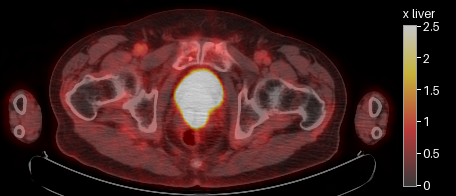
18F-FDG PET/CT, axial slice; PET fused with CT.
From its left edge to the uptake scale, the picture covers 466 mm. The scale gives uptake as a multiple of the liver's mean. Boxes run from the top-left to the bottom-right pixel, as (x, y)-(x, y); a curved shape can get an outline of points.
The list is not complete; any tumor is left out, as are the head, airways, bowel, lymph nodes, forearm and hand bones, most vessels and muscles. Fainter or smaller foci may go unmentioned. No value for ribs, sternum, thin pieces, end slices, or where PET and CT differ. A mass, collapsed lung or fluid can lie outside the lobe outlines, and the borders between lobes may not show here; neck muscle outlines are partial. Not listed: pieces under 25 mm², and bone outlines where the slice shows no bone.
Pelvis.
On this slice:
Urinary bladder: (184, 67)-(216, 89); peak above 2.5 times the liver's mean, the top of the scale
Left femoral artery: (265, 57)-(269, 62)
Right femoral artery: (134, 45)-(140, 52)
Left femoral vein: (254, 52)-(261, 61)
Right femoral vein: (139, 46)-(146, 53)
Left gluteus maximus: (211, 133)-(313, 175); mean uptake 0.4 times the liver's
Right gluteus maximus: (76, 122)-(178, 175); mean uptake 0.4 times the liver's
Left iliopsoas: (270, 60)-(296, 81); mean uptake 0.3 times the liver's
Right iliopsoas: (103, 50)-(131, 66); mean uptake 0.5 times the liver's
Left acetabulum and ischium: (234, 84)-(270, 138); mean uptake 0.3 times the liver's
Left pubic bone: (200, 42)-(233, 71); mean uptake 0.7 times the liver's
Right ischium: (124, 89)-(157, 133); mean uptake 0.3 times the liver's
Right pubic bone: (172, 41)-(199, 69); mean uptake 0.8 times the liver's
Coccyx or lowest sacrum: (192, 160)-(200, 167)
Left femur: (253, 78)-(325, 129); mean uptake 0.1 times the liver's
Right femur: (66, 72)-(141, 120); mean uptake 0.2 times the liver's
On PET there is increased uptake at (175, 71)-(222, 127), in or next to the urinary bladder (peak above 2.5 times the liver's mean, the top of the scale).